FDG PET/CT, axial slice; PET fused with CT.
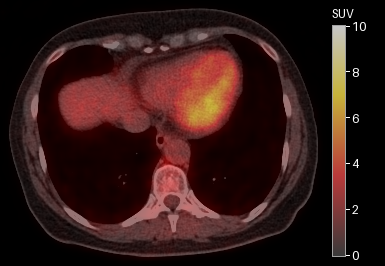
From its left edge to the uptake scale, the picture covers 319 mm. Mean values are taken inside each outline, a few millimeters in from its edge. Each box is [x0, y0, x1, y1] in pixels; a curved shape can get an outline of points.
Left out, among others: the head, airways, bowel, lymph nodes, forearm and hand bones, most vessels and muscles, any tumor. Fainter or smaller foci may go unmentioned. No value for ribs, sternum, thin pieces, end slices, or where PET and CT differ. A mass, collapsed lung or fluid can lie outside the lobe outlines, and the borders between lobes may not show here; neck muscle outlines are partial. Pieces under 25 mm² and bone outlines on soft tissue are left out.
Level of the lung bases and upper abdomen.
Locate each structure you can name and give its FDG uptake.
The liver is at [60, 78, 128, 125], SUVmean 2.6. Left lower lobe, [188, 72, 285, 214], SUVmean 0.6, well below the liver. Right lower lobe, [38, 89, 159, 223], SUVmean 0.7, well below the liver. Right middle lobe, [40, 46, 111, 93], SUVmean 0.6, well below the liver. Left upper lobe, [226, 35, 276, 86], SUVmean 0.4, well below the liver. Myocardium outline 218,50 233,53 239,61 241,88 224,122 211,131 195,133 177,122 174,106 198,66 209,53: SUVmean 4.0, above the liver. The left ventricle is at [189, 57, 234, 119], SUVmean 4.9, above the liver. Right ventricle, [141, 50, 210, 108], SUVmean 2.5, similar to the liver. Aorta [165, 140, 190, 163]: SUVmean 2.1, below the liver. Inferior vena cava, [123, 109, 150, 133], SUVmean 1.9, below the liver. Left deep back muscles [178, 215, 225, 237]: SUVmean 1.3. Right deep back muscles, [125, 217, 170, 239], SUVmean 1.2. The vertebrae (parts of two levels) are at [148, 166, 197, 217] and [168, 215, 177, 230], SUVmean 2.5. Right ribs at [46, 49, 62, 63] and [32, 97, 37, 119] and [40, 147, 47, 173] and [123, 194, 155, 225] and [64, 207, 96, 228]. Left ribs: [262, 43, 277, 62] and [283, 95, 290, 116] and [282, 143, 287, 171] and [187, 191, 217, 217] and [243, 203, 265, 220].